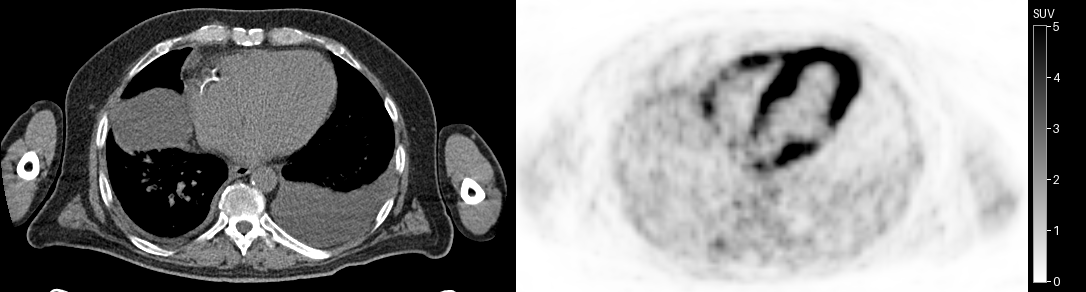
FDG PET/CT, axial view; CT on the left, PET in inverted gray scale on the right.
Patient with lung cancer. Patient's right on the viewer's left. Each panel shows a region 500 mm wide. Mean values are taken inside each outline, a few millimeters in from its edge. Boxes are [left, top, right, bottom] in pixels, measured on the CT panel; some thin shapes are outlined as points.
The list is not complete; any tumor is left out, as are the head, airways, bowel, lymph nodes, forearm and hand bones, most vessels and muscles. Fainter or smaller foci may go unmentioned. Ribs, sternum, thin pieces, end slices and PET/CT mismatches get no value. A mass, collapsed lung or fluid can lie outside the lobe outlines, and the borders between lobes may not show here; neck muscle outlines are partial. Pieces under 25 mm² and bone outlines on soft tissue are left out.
Chest.
On this slice:
- Lower lobe of the left lung: [281, 96, 393, 191]
- Lower lobe of the right lung: [106, 133, 227, 237]
- Middle lobe of the right lung: [123, 48, 190, 98]
- Upper lobe of the left lung: [332, 54, 379, 103]; mean SUV 1.5
- Heart muscle: outline 303,53 317,54 330,62 336,73 336,92 316,132 302,146 278,152 275,147 297,136 317,110 326,90 323,68 313,61 306,61 289,70 268,95 251,107 248,121 244,118 243,105 252,91 277,68; above the display maximum of SUV 5
- Left atrium: [232, 125, 274, 157]; mean SUV 1.7
- Right atrium: [188, 78, 240, 146]; mean SUV 1.7
- Left ventricle: [249, 62, 325, 146]; mean SUV 1.7
- Right ventricle: [215, 50, 302, 107]; mean SUV 3.3
- Aorta: [251, 167, 277, 192]; mean SUV 1.5
- IVC: [197, 131, 220, 149]
- Left paraspinal muscles: [248, 242, 293, 267]; mean SUV 1.1
- Right paraspinal muscles: [189, 241, 237, 264]; mean SUV 1.5
- Left humerus: [461, 178, 484, 204]; mean SUV 0.8
- Right humerus: [17, 151, 38, 179]; mean SUV 0.6
- Sternum: [234, 29, 257, 45]
- Vertebrae (parts of two levels): [258, 198, 263, 209] and [240, 218, 265, 237] and [226, 219, 242, 237] and [231, 236, 256, 254]
- Right ribs: [129, 47, 158, 77] and [97, 116, 106, 146] and [100, 176, 111, 206] and [198, 213, 226, 241] and [132, 238, 173, 255]
- Left ribs: [340, 50, 359, 69] and [385, 99, 396, 121] and [397, 147, 404, 172] and [372, 201, 391, 230] and outline 265,214 288,236 309,248 322,251 327,257 311,257 278,241 262,225 261,219